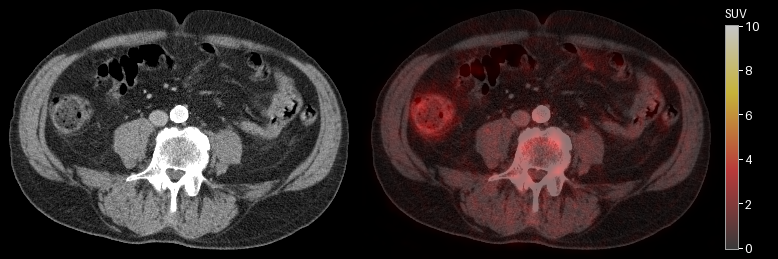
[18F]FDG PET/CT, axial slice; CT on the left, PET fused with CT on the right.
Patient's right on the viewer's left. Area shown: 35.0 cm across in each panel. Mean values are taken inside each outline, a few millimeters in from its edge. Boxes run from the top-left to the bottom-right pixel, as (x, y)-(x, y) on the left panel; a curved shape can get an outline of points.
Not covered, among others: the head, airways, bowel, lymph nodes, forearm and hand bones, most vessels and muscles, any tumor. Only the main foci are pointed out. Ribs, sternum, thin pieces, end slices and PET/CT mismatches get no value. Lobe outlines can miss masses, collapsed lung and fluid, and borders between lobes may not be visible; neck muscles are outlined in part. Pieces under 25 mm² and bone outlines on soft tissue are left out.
Abdomen.
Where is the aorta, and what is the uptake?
At (170, 106)-(188, 122); SUVmean about 1.5.
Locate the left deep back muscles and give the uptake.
At (178, 192)-(235, 235); SUVmean about 1.0.
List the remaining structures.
Right deep back muscles: (103, 184)-(168, 231); SUVmean about 1.1
Inferior vena cava: (149, 110)-(168, 126); SUVmean about 1.4
Vertebra: (127, 127)-(209, 211); SUVmean about 1.9
Right psoas: (115, 119)-(151, 165); SUVmean about 1.2
Left psoas: (210, 130)-(240, 171); SUVmean about 1.2